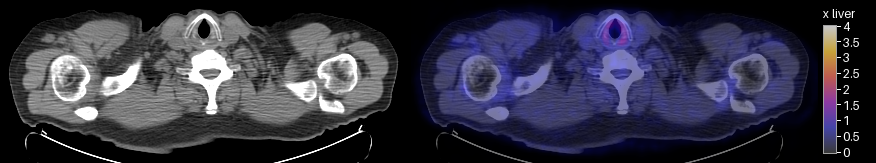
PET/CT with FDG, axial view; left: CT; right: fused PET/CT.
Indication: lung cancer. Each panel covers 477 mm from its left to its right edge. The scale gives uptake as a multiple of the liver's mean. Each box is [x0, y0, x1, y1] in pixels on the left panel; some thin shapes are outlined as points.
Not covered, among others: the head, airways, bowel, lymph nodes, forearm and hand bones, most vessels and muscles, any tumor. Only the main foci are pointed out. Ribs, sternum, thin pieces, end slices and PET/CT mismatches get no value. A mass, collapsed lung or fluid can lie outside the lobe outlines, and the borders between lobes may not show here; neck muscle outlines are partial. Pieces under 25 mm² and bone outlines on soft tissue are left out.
Lower neck.
| Structure | Location | Uptake |
|---|---|---|
| left deep back muscles (part) | [218, 83, 238, 106] | mean uptake 0.4 times the liver's |
| right deep back muscles (part) | [176, 83, 204, 106] | mean uptake 0.5 times the liver's |
| left clavicle | [288, 81, 316, 100] | mean uptake 0.4 times the liver's |
| right clavicle | [98, 65, 137, 94] | mean uptake 0.6 times the liver's |
| left humerus | [318, 54, 356, 93] | mean uptake 0.2 times the liver's |
| right humerus | [51, 56, 90, 100] | mean uptake 0.2 times the liver's |
| left scapula | [317, 88, 343, 111] | - |
| right scapula | [75, 105, 96, 118] | - |
| cervical vertebrae (parts of two levels) | [194, 51, 219, 58] and outline 217,57 238,65 239,69 217,85 214,92 216,107 213,113 208,113 209,95 206,88 176,69 192,69 193,58 | - |